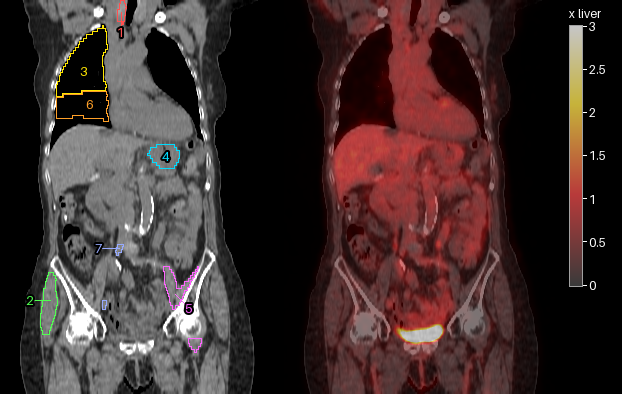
FDG PET/CT, coronal reformat; CT on the left, PET fused with CT on the right.
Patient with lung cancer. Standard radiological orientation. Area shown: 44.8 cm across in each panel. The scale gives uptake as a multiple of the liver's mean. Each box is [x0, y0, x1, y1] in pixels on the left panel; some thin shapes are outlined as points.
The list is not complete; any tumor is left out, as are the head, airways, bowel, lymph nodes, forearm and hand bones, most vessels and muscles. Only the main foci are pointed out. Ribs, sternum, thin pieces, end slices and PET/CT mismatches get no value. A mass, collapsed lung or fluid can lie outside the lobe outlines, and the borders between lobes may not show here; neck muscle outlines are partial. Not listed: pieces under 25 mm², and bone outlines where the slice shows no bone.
The plane lies in the middle of the trunk.
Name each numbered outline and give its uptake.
1: right thyroid lobe, mean uptake 0.5 times the liver's
2: right gluteus medius, mean uptake 0.3 times the liver's
3: right upper lobe, mean uptake 0.2 times the liver's
4: stomach, mean uptake 0.8 times the liver's
5: left iliopsoas, mean uptake 0.2 times the liver's
6: right middle lobe, mean uptake 0.3 times the liver's
7: right iliac or femoral vein
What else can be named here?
Urinary bladder: [117, 328, 156, 340]; peak over 3 x liver, where the scale ends
Liver: [49, 125, 155, 199]; here 1.0 times the whole liver's mean
Left lower lobe: [197, 128, 201, 137]
Right lower lobe: outline 73,116 82,116 83,119 102,119 103,122 110,122 110,124 107,127 106,124 93,124 92,121 76,121 75,124 70,124 69,127 62,130 51,146 56,119 72,119
Left upper lobe: [147, 28, 199, 127]; mean uptake 0.2 times the liver's
Pancreas: [103, 172, 127, 205] and [158, 169, 174, 174]; mean uptake 0.8 times the liver's
Left thyroid lobe: [133, 0, 145, 21]; mean uptake 0.5 times the liver's
Myocardium: outline 154,100 171,100 172,103 176,103 177,106 181,106 184,109 192,125 190,137 186,137 185,140 166,140 165,137 156,137 155,133 148,130 142,119 147,119 148,122 151,122 155,128 163,131 164,134 171,134 172,138 182,138 183,134 186,134 188,130 187,122 177,108 172,108 171,105 153,105
Right atrium: [108, 100, 139, 130]; mean uptake 0.8 times the liver's
Left ventricle: [141, 103, 187, 137]; mean uptake 0.8 times the liver's
Right ventricle: [135, 119, 155, 137]
Aorta: [136, 172, 153, 234] and [120, 44, 146, 74] and [122, 84, 145, 105]; mean uptake 0.8 times the liver's
Left iliac artery: [138, 260, 162, 268] and [164, 297, 168, 302]
Right iliac artery: [109, 256, 117, 277] and [103, 294, 107, 299]
Left common iliac vein: [125, 250, 137, 262]
Left external iliac or femoral vein: [164, 303, 169, 312]
Inferior vena cava: [120, 206, 132, 221] and [119, 225, 131, 240]
Portal and splenic vein: [97, 163, 111, 168]
Pulmonary artery: [133, 69, 154, 93]; mean uptake 0.8 times the liver's
Left gluteus medius: [210, 266, 225, 321]; mean uptake 0.2 times the liver's
Left gluteus minimus: [201, 278, 213, 321]; mean uptake 0.2 times the liver's
Right gluteus minimus: [54, 281, 67, 334]; mean uptake 0.3 times the liver's
Right iliopsoas: outline 104,256 107,256 107,268 105,284 99,297 98,309 89,309 88,303 76,290 69,275 72,275 75,281 79,281 79,284 83,285 84,288 88,288 92,284 95,269 100,265 and [71, 347, 83, 359]; mean uptake 0.3 times the liver's
Left ilium and acetabulum: outline 205,250 209,250 212,253 214,262 207,269 201,281 197,300 198,315 191,315 190,318 185,318 179,330 174,330 173,334 164,334 163,325 184,299 188,288 202,265; mean uptake 0.2 times the liver's
Left pubic bone: [138, 341, 153, 352]
Right ilium and acetabulum: outline 54,256 57,256 61,263 61,268 64,269 65,274 72,281 80,296 83,297 89,309 94,310 102,319 106,330 105,337 101,337 100,340 99,337 95,337 94,331 88,324 82,324 81,321 72,321 70,318 71,306 67,291 58,275 55,274 54,269 51,268; mean uptake 0.3 times the liver's
Right pubic bone: [119, 341, 135, 355]
Left clavicle: [155, 13, 165, 21]
Right clavicle: [95, 9, 102, 18]
Left femur: [180, 316, 201, 337]; mean uptake 0.1 times the liver's
Right femur: [66, 319, 92, 343]; mean uptake 0.2 times the liver's
Right ribs: [91, 25, 99, 30] and [75, 38, 80, 43] and [65, 53, 69, 62] and [56, 69, 60, 74] and [52, 81, 55, 90] and [51, 100, 55, 108] and [49, 122, 53, 130] and [45, 144, 49, 155] and [45, 169, 49, 183]
Left ribs: [158, 28, 168, 37] and [177, 44, 182, 49] and [185, 59, 190, 65] and [191, 72, 195, 80] and [196, 88, 200, 99] and [199, 109, 203, 118] and [201, 131, 206, 140] and [207, 153, 209, 168] and [206, 178, 209, 187]